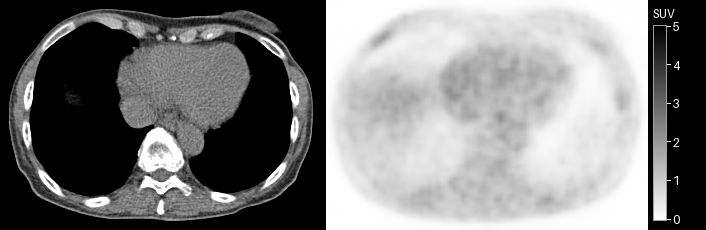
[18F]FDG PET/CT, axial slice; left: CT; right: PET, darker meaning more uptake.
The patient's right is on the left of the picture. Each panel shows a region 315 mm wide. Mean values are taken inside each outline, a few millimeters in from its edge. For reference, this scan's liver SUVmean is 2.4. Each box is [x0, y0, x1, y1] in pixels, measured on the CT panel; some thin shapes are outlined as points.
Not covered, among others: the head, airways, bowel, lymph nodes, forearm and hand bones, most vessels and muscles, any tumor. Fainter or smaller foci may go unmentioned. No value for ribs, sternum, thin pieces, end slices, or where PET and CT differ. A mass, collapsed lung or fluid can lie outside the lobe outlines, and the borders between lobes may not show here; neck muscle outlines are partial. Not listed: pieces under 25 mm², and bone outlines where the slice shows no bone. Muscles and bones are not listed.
Thoracic level.
Outlined structures:
Left lower lobe: [190, 64, 291, 192]; SUVmean 0.4, well below the liver
Right lower lobe: [30, 59, 151, 195]; SUVmean 0.8, well below the liver
Right middle lobe: [40, 24, 136, 80]; SUVmean 0.4, well below the liver
Left upper lobe: [237, 33, 282, 74]; SUVmean 0.3, well below the liver
Myocardium: outline 224,44 236,45 242,50 250,65 250,81 239,106 231,114 214,123 198,123 181,111 178,96 198,65; SUVmean 1.2, below the liver
Right atrium: [120, 68, 166, 117]; SUVmean 1.6, below the liver
Left ventricle: [190, 52, 242, 114]; SUVmean 1.3, below the liver
Right ventricle: [135, 45, 219, 101]; SUVmean 1.6, below the liver
Aorta: [178, 125, 203, 155]; SUVmean 1.2, below the liver
Inferior vena cava: [121, 101, 156, 127]